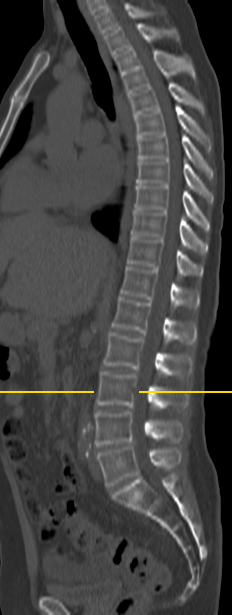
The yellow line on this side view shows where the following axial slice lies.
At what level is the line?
The line runs through the body of L3.
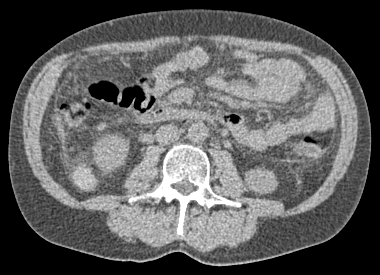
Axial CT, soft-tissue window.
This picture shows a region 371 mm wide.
Cross-sectional areas at the third lumbar vertebra:
Visceral fat: 177 cm², mean density -71 HU
Skeletal muscle: 153 cm², mean density 26 HU
Subcutaneous fat: 188 cm², mean density -102 HU